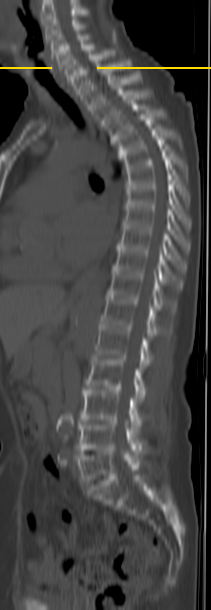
The yellow line on this side view shows where the following axial slice lies.
Level: C6.
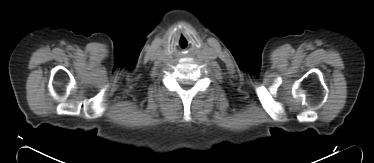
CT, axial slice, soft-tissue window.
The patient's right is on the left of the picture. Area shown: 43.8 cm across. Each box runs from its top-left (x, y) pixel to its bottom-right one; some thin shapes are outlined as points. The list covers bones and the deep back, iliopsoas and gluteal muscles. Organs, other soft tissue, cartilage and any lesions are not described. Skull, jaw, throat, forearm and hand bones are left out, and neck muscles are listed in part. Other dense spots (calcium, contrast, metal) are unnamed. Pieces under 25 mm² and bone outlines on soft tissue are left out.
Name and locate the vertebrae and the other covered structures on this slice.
Part of C5: (180, 58) to (190, 61). C6 vertebra: (164, 64) to (206, 78). Part of C7 at outline (166, 77) (172, 78) (184, 91) (202, 79) (210, 80) (204, 90) (199, 90) (191, 98) (188, 119) (184, 118) (184, 104) (180, 95) (163, 82). The left clavicle is at (258, 87) to (283, 118). Right clavicle: (83, 91) to (103, 116). The left humerus is at (293, 68) to (327, 109). Right humerus: (49, 65) to (75, 103). The left scapula is at (298, 108) to (316, 120) and (269, 78) to (280, 95). Right scapula: (58, 96) to (81, 114). Left deep back muscles (part): (192, 95) to (211, 118). The right deep back muscles (part) are at (157, 92) to (180, 116).